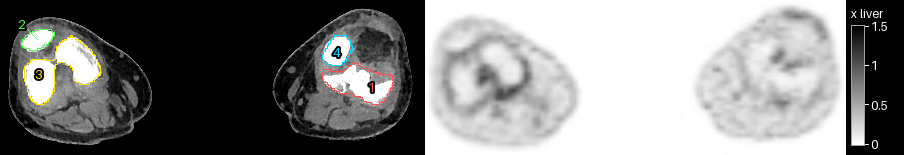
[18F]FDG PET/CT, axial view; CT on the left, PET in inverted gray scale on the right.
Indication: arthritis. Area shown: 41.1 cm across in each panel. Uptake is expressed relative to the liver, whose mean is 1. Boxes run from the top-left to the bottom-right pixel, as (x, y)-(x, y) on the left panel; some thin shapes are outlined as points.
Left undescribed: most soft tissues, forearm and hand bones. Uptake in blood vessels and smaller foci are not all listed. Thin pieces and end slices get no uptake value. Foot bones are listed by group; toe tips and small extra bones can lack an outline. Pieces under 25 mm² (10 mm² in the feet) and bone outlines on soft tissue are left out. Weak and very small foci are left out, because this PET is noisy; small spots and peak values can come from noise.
Knee region.
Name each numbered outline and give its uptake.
1: left tibia, mean uptake 0.2 times the liver's
2: right patella, mean uptake 0.1 times the liver's
3: right femur, mean uptake 0.1 times the liver's
4: left femur